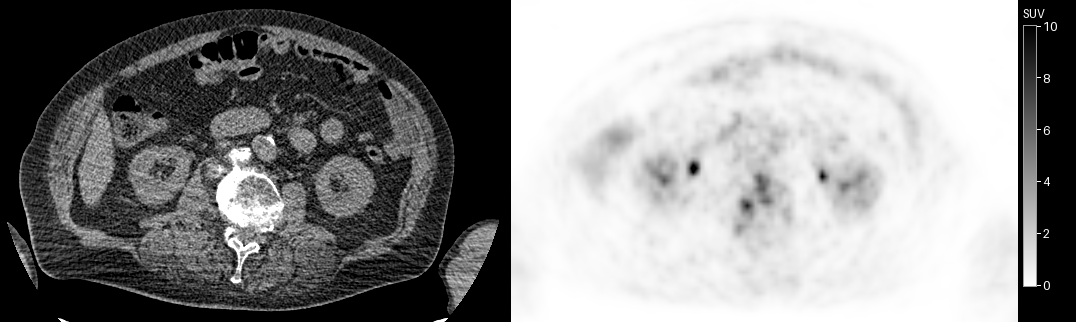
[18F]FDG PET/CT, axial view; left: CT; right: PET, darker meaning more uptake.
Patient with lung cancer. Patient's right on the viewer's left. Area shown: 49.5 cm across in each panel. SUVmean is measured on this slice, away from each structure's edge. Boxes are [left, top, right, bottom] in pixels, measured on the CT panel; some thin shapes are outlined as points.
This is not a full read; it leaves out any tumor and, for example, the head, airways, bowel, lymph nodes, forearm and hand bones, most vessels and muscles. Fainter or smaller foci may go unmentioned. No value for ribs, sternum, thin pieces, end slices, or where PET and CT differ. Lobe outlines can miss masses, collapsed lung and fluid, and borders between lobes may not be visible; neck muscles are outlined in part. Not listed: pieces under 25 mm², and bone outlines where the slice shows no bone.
The slice passes through the abdomen.
The left kidney is at [315, 155, 374, 216], SUVmean 2.5. The right kidney is at [129, 146, 190, 205], SUVmean 3.0. Liver [78, 112, 114, 205]: SUVmean 1.9. Aorta [252, 134, 276, 160]: SUVmean 2.4. Left deep back muscles [248, 248, 327, 291]: SUVmean 0.8. Right deep back muscles [146, 234, 231, 279]: SUVmean 0.6. Left psoas, [283, 183, 304, 233], SUVmean 0.7. Right psoas, [177, 169, 211, 224], SUVmean 1.0. Vertebrae (parts of two levels) [216, 167, 283, 225] and [224, 226, 232, 239] and outline 232,237 235,237 242,246 249,243 258,245 257,252 249,253 241,262 238,282 230,279 238,265 236,251 229,245: SUVmean 1.9 outside the foci.
On PET there is increased uptake at [308, 169, 317, 182] and [328, 174, 353, 192], in or next to the left kidney (highest among them: peak above SUV 10, the top of the scale). On PET there is increased uptake at [140, 169, 159, 186] and [176, 160, 188, 175], in or next to the right kidney (brightest of these: peak above SUV 10, the top of the scale).
Focal uptake in the spine, at [229, 198, 242, 216]: peak SUV 8.8 in this picture. A focus of increased uptake lies in the spine, at [243, 173, 261, 205]; peak SUV 6.7 in this picture.